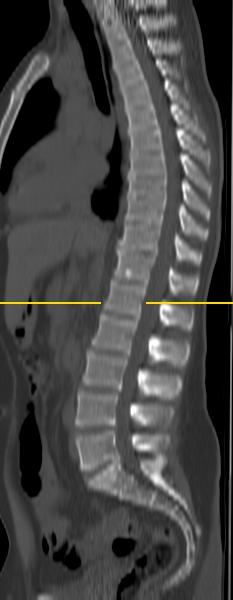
Sagittal CT along the spine; the yellow line, broken over the vertebra, marks the level of the next picture.
The slice is at L1.
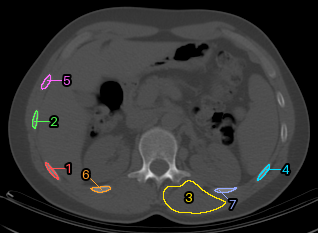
Transverse CT slice, bone window.
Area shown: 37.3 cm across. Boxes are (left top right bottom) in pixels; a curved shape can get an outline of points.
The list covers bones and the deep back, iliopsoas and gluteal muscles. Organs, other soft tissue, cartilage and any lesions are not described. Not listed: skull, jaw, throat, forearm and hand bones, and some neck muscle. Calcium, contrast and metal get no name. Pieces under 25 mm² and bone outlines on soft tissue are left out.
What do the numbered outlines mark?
1: right rib 11
2: right rib 10
3: left paraspinal muscles
4: left rib 11
5: right rib 9
6: right rib 12
7: left rib 12
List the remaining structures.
L1: (128 128 189 186)
Left rib 9: (277 92 284 106)
Left rib 10: (281 124 286 141)
Right paraspinal muscles: (84 183 153 211)
Left psoas muscle: (181 151 184 159)
Right psoas muscle: (132 154 138 165)